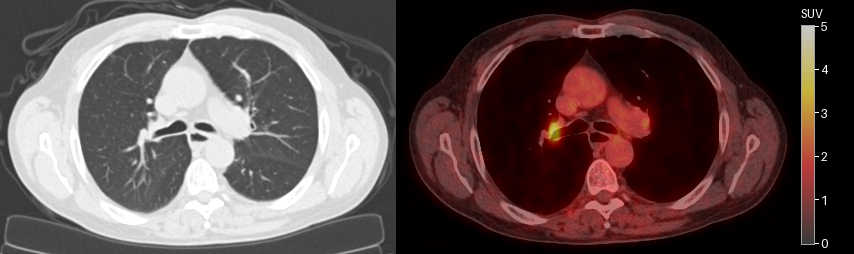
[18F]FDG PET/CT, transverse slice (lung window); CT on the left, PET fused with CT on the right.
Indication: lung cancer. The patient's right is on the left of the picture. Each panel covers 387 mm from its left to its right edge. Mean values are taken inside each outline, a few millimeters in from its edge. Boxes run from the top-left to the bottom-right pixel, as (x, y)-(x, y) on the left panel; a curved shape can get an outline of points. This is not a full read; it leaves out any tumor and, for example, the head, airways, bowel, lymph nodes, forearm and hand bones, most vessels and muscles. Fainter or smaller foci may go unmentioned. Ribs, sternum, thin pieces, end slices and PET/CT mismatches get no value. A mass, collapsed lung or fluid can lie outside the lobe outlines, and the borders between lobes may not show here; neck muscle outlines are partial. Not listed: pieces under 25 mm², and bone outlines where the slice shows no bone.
The slice passes through the chest.
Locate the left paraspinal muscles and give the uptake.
At (213, 209)-(247, 228); mean SUV 1.3.
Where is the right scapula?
Outline (44, 133) (49, 136) (57, 168) (66, 180) (70, 191) (59, 178) (52, 158) (40, 147) (40, 136).
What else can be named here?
Lower lobe of the left lung: (223, 142)-(307, 202); mean SUV 0.5
Left scapula: outline (350, 135) (355, 136) (359, 143) (348, 155) (334, 187) (329, 191) (333, 177) (345, 159) (346, 141)
Sternum: (176, 24)-(208, 37)
Left ribs: (297, 58)-(319, 89) and (319, 112)-(327, 152) and outline (308, 178) (310, 178) (309, 185) (295, 202) (284, 208) (271, 208) (280, 198) (292, 192) (300, 182)
Lower lobe of the right lung: outline (180, 135) (186, 135) (190, 161) (175, 197) (155, 211) (133, 211) (156, 188) (160, 176) (176, 154); mean SUV 0.6
Aorta: (163, 67)-(206, 106) and (205, 136)-(233, 168); mean SUV 1.8
Vertebra: (187, 159)-(216, 194) and (185, 199)-(222, 217); mean SUV 1.6
Right paraspinal muscles: (167, 212)-(201, 232); mean SUV 1.1
Right ribs: outline (110, 46) (102, 60) (90, 73) (82, 88) (77, 91) (83, 72) (99, 53) and (71, 130)-(85, 180) and (102, 203)-(147, 223)
Pulmonary artery: (208, 98)-(244, 134); mean SUV 1.8
Upper lobe of the left lung: (190, 36)-(318, 166); mean SUV 0.4
Upper lobe of the right lung: (79, 38)-(187, 209); mean SUV 0.4
Focal uptake in the chest, right of the midline, next to the upper lobe of the right lung, at (149, 123)-(158, 138): SUV up to 4.1 here.